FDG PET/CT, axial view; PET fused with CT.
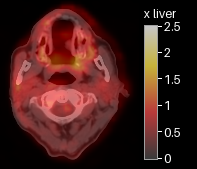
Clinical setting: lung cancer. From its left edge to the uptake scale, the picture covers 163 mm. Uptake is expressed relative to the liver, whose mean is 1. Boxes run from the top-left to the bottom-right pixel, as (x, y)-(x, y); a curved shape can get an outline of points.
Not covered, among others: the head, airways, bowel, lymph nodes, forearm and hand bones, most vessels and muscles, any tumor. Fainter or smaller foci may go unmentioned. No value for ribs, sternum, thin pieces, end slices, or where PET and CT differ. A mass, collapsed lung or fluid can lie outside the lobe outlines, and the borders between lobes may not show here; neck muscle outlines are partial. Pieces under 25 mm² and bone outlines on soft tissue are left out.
Level of the upper cervical spine.
| Structure | Location |
|---|---|
| cervical vertebrae (parts of two levels) | outline (69, 89) (80, 93) (83, 103) (87, 101) (88, 93) (93, 94) (96, 101) (84, 105) (68, 122) (58, 123) (30, 102) (33, 97) (54, 91) (49, 112) (57, 117) (69, 116) (76, 109) (69, 98) and (55, 91)-(67, 102) |
There is a focus of increased uptake at the level of the upper neck, left of the midline, in front of the spine (up to 1.5 x liver), at (72, 58)-(79, 67).